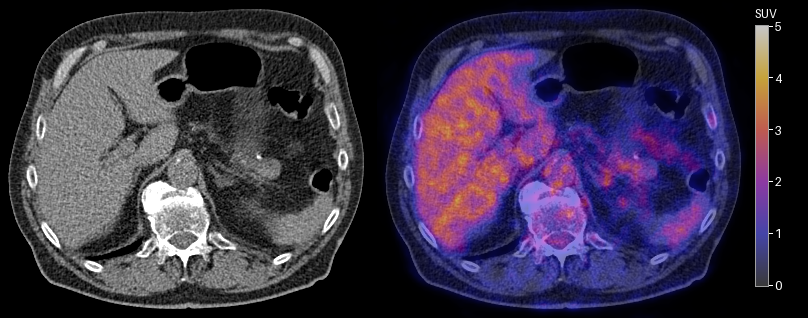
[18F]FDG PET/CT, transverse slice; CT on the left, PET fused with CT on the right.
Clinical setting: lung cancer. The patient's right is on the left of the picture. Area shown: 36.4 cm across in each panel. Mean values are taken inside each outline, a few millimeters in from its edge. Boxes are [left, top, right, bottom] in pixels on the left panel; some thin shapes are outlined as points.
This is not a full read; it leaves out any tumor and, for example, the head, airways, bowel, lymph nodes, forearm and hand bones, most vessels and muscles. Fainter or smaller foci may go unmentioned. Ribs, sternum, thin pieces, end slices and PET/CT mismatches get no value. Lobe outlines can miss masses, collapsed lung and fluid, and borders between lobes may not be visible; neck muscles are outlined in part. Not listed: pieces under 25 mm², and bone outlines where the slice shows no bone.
Abdomen.
[{"structure": "left adrenal gland", "location": "[209, 165, 234, 186]"}, {"structure": "right adrenal gland", "location": "[127, 168, 140, 194]"}, {"structure": "liver", "location": "[38, 48, 177, 246]", "uptake": "SUVmean about 2.5"}, {"structure": "right lower lobe", "location": "[112, 242, 139, 254]"}, {"structure": "pancreas", "location": "[233, 155, 280, 178]", "uptake": "SUVmean about 1.8"}, {"structure": "spleen", "location": "[270, 195, 331, 244]", "uptake": "SUVmean about 1.8"}, {"structure": "stomach", "location": "[155, 44, 263, 106] and [238, 138, 255, 154]", "uptake": "SUVmean about 0.2"}, {"structure": "aorta", "location": "[167, 156, 197, 186]", "uptake": "SUVmean about 2.1"}, {"structure": "inferior vena cava", "location": "[136, 153, 160, 166]"}, {"structure": "portal and splenic vein", "location": "[109, 138, 135, 160]", "uptake": "SUVmean about 1.8"}, {"structure": "left deep back muscles", "location": "[192, 253, 266, 288]", "uptake": "SUVmean about 0.8"}, {"structure": "right deep back muscles", "location": "[106, 259, 179, 291]", "uptake": "SUVmean about 0.8"}, {"structure": "vertebra", "location": "[149, 195, 209, 266]", "uptake": "SUVmean about 1.6"}, {"structure": "right ribs", "location": "[36, 116, 45, 137] and [27, 165, 35, 186] and [41, 222, 58, 246] and [136, 241, 155, 256] and [84, 261, 102, 271]"}, {"structure": "left ribs", "location": "[327, 105, 339, 127] and [338, 148, 346, 167] and [324, 208, 339, 231] and [210, 236, 235, 249] and [273, 253, 291, 263]"}]